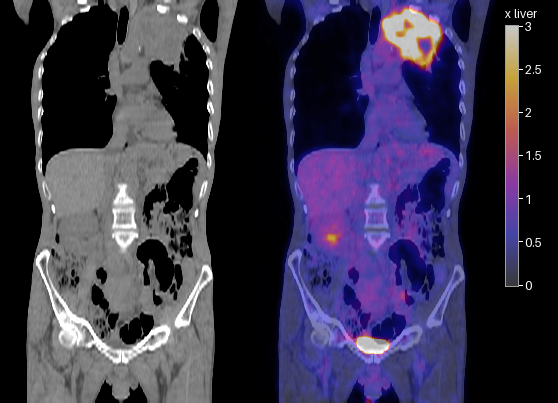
[18F]FDG PET/CT, coronal reformat; left: CT; right: fused PET/CT.
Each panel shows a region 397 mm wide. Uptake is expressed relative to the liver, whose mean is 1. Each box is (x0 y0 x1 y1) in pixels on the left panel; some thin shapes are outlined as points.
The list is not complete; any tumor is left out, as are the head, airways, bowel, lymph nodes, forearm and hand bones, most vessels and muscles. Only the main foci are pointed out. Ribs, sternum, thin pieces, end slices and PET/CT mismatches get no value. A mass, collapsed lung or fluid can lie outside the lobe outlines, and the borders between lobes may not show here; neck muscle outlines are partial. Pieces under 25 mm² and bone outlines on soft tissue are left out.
The plane lies in the middle of the trunk.
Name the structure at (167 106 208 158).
Lower lobe of the left lung, about 0.2 x liver.
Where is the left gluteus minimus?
At (193 294 204 330).
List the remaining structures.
Left iliopsoas muscle: (159 294 188 324) and (169 334 187 361); about 0.3 x liver
Left pelvic bone: outline 161,325 166,325 168,328 165,343 156,346 155,349 143,349 142,352 137,352 128,361 122,361 123,350 131,350 132,347 137,347 141,341 145,340 150,331 153,331 154,328 160,328; about 0.8 x liver
Pancreas: (147 169 167 183); about 0.7 x liver
Right kidney: (60 216 83 240); about 1.2 x liver
Upper lobe of the left lung: (150 37 207 105); about 0.3 x liver
Left iliac vein: (116 253 131 265)
Stomach with its contents: (151 144 190 168); about 0.9 x liver
Liver: (45 150 106 215) and (114 153 119 165); here 1.0 times the whole liver's mean
Right gluteus minimus: (40 281 50 330); about 0.4 x liver
Middle lobe of the right lung: (43 94 115 127); about 0.1 x liver
Left external iliac artery: (153 303 162 308)
Left iliac bone: outline 203,266 208,266 210,269 210,280 201,287 197,294 188,324 180,324 177,327 175,324 176,319 189,297 192,296; about 0.4 x liver
Right iliac bone, acetabulum and superior pubic ramus: outline 43,250 47,250 48,253 47,274 58,296 61,297 73,316 88,322 89,327 102,344 105,344 106,347 111,347 112,350 119,350 120,361 112,361 97,346 79,346 76,343 76,337 73,336 71,331 61,327 59,319 55,315 48,287 40,274 40,269 36,265 37,256; about 0.6 x liver
Upper lobe of the right lung: (43 6 116 111); about 0.1 x liver
Right ribs: (81 9 88 11) and (62 19 70 24) and (50 37 55 43) and (42 53 45 58) and (39 69 42 77) and (39 91 42 99) and (38 109 42 118) and (38 131 42 146) and (39 159 41 171) and (43 184 50 196)
Left atrium: (123 94 154 127); about 0.8 x liver
Right iliac artery: (106 259 112 265)
Right clavicle: (78 0 86 2)
Right gluteus medius: (28 272 40 333); about 0.3 x liver
Left clavicle: (164 0 168 2)
Right external iliac artery: (86 294 89 305)
IVC: (106 131 125 177); about 0.8 x liver
Vertebrae (parts of three levels): (115 191 130 202) and (113 209 135 227) and (113 231 136 246); about 0.7 x liver
Right external iliac vein: (86 309 88 315)
Heart muscle: outline 158,106 166,109 172,116 175,133 171,140 153,140 152,136 146,136 144,133 144,128 152,131 153,134 168,133 167,119 162,115 161,111 158,111
Right atrium: (113 109 129 133); about 0.8 x liver
Bladder: (107 341 122 346)
Left external iliac or femoral vein: (153 309 158 324)
Pulmonary artery: (121 59 147 83); about 0.8 x liver
Left ventricle: (146 109 167 133); about 0.8 x liver
Lower lobe of the right lung: (42 116 111 171); about 0.2 x liver
Right iliopsoas muscle: outline 98,241 100,241 100,246 95,259 94,274 86,294 84,315 83,318 76,318 65,300 57,293 56,287 52,283 51,275 61,287 64,287 65,291 77,291 82,269 and (54 350 69 365); about 0.5 x liver
Aorta: (120 150 138 196) and (120 37 138 61); about 0.9 x liver
Right femur: (59 328 75 346)
Left gluteus medius: (201 294 209 324)
Left ribs: (158 6 166 11) and (178 16 186 24) and (193 28 199 36) and (203 47 209 52) and (206 62 211 68) and (208 81 212 93) and (208 103 213 115) and (208 125 212 140) and (208 153 210 168) and (203 181 205 186)
Left lobe of the thyroid: (129 0 136 15)
On PET there is increased uptake at (103 337 136 352), in or next to the bladder (peak above the display maximum of 3 x liver). On PET there is increased uptake at (76 234 83 240), in or next to the right kidney (up to 2.5 x liver).
An area of increased uptake lies in the chest, left of the midline, next to the upper lobe of the left lung, covering (128 6 191 68); peak above the display maximum of 3 x liver.